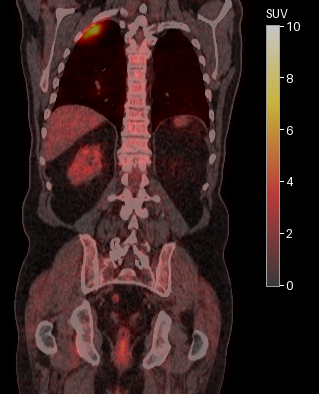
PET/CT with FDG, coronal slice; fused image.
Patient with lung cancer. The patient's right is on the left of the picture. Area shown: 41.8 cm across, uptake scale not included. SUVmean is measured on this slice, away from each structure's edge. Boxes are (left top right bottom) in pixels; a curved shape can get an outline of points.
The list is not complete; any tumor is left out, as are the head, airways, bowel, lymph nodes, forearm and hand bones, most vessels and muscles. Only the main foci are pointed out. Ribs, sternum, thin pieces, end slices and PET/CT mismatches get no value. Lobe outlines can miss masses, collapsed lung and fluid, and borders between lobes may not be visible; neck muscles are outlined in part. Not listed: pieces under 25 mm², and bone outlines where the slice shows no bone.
The plane lies in the back part of the trunk.
Right kidney, (66 146 101 185), SUVmean 2.7. Liver, (43 105 105 160), SUVmean 2.0. The left lower lobe is at (152 41 208 128), SUVmean 0.8. Right lower lobe, (52 53 124 132), SUVmean 0.8. Left upper lobe: (160 30 188 42). The right upper lobe is at (71 21 122 57), SUVmean 0.6. The spleen is at (174 116 190 127). Left deep back muscles, (142 206 167 243) and (147 0 165 22), SUVmean 0.7. Right deep back muscles, (100 212 122 239) and (120 0 138 18), SUVmean 0.8. The left gluteus maximus is at (202 281 218 335) and (188 375 198 393), SUVmean 1.1. The right gluteus maximus is at outline 41,272 45,272 45,277 37,287 38,297 33,312 29,312 28,300 34,294 35,281, SUVmean 1.1. The left gluteus medius is at (172 248 206 329), SUVmean 1.0. The right gluteus medius is at (34 236 80 322), SUVmean 1.0. Right gluteus minimus at (57 311 64 318). Right psoas: (109 176 116 190). Left hip bone, (142 310 171 369), SUVmean 0.9. The left ilium is at (153 242 174 295), SUVmean 1.7. Right ilium, acetabulum and ischium, (68 298 98 365), SUVmean 1.0. Right ilium (78 235 98 294): SUVmean 1.5. Sacrum, (112 257 154 290) and (99 255 120 286), SUVmean 1.4. Left femur, (188 330 207 361), SUVmean 0.4. Right femur, (35 321 56 354), SUVmean 0.4. Left scapula outline 225,0 229,0 231,5 214,28 217,67 215,78 213,78 212,73 216,60 212,28 209,23 198,18 197,20 197,13 202,17 204,15 204,18 209,21 214,21: SUVmean 0.6. Right scapula outline 58,6 60,8 73,8 74,10 65,14 56,28 48,69 47,87 43,91 40,81 43,69 46,67 50,57 57,22 56,8: SUVmean 0.9. The vertebrae (parts of 17 levels) are at (139 4 145 12) and (120 8 126 16) and (131 15 146 25) and (144 23 159 37) and (128 24 137 35) and (127 36 147 53) and (127 54 145 68) and (127 69 144 82) and (127 83 144 95) and (125 96 148 108) and (123 109 147 121) and (121 122 149 136) and (117 137 150 151) and (118 154 148 170) and (122 173 126 183) and (141 174 147 185) and outline 123,189 126,189 127,201 130,200 130,197 140,199 142,189 151,197 157,195 159,200 142,200 140,207 143,213 141,217 137,215 135,208 132,207 129,217 125,219 123,217 125,215 125,201 120,198 109,200 113,193 114,195 120,195 and (120 206 124 217) and (144 208 147 217) and (127 216 137 228) and (123 231 136 243) and (114 236 119 249) and (111 240 127 256) and (144 242 147 245) and (133 246 146 258), SUVmean 2.3. Right ribs: (93 9 116 22) and (120 21 124 27) and (74 32 80 40) and (125 34 129 42) and (64 49 68 57) and (58 64 63 72) and (53 79 58 87) and (50 94 55 102) and (43 109 49 119) and (42 129 45 138) and (40 156 44 164) and (46 182 49 188). Left ribs at (160 23 188 31) and (149 36 155 46) and (193 39 199 50) and (199 56 204 67) and (203 75 208 83) and (205 90 210 100) and (209 111 213 121) and (209 129 214 142) and (209 154 214 162) and (203 184 207 188).
Focal uptake in the chest, right of the midline, next to the right upper lobe, at (78 23 103 42): peak SUV 8.3 in this picture.